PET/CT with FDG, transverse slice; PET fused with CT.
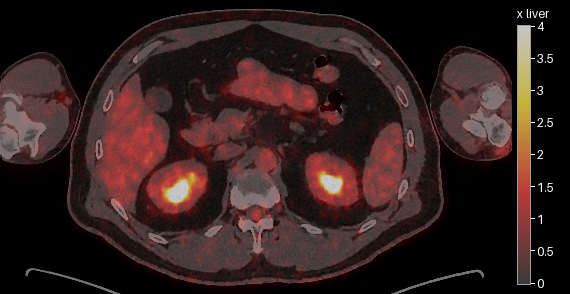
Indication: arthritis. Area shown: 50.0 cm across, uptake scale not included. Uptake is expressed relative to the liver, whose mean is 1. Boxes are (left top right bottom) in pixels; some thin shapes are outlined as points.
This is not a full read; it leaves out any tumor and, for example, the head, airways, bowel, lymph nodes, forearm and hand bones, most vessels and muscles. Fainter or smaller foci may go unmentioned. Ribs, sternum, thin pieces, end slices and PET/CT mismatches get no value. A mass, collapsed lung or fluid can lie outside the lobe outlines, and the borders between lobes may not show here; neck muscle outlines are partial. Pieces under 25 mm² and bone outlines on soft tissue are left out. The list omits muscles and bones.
Abdominal level.
| Structure | Location | Uptake |
|---|---|---|
| gallbladder | (147 89 169 109) | mean uptake 0.2 times the liver's |
| left kidney | (305 152 360 204) | mean uptake 2.5 times the liver's |
| right kidney | (146 159 206 212) | mean uptake 2.8 times the liver's |
| liver | (104 75 168 209) | mean uptake on this slice 1.0 times the whole liver's mean |
| pancreas | (206 109 243 141) | mean uptake 0.6 times the liver's |
| spleen | (364 124 403 204) | mean uptake 0.8 times the liver's |
| aorta | (253 149 275 169) | mean uptake 0.9 times the liver's |
| inferior vena cava | (215 142 240 158) | mean uptake 0.5 times the liver's |
On PET there is increased uptake at (318 171 342 194), in or next to the left kidney (peak above 4 times the liver's mean, the top of the scale). Increased uptake in or close to the right kidney lies at (163 172 196 204); peak above 4 times the liver's mean, the top of the scale.